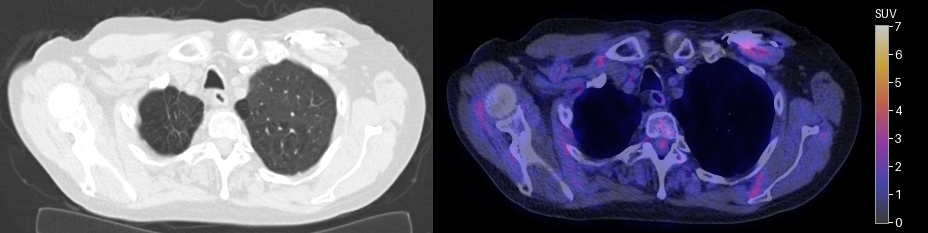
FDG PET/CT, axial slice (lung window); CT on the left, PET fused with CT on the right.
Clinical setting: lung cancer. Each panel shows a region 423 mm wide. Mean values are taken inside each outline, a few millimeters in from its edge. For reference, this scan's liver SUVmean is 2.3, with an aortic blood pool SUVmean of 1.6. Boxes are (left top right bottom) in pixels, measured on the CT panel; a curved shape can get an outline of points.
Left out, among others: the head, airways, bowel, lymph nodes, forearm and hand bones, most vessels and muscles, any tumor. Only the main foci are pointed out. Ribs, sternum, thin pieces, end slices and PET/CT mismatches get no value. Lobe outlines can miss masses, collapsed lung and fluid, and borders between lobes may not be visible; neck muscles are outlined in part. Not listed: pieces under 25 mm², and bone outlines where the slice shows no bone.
Chest.
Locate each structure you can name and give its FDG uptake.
On this slice:
Left upper lobe: (235 59 335 175); SUVmean 0.4, well below the liver
Right upper lobe: (138 85 203 155); SUVmean 0.4, well below the liver
Left deep back muscles: (230 165 261 195); SUVmean 1.3
Right deep back muscles: (184 159 218 192); SUVmean 1.2
Left clavicle: (237 38 257 58); SUVmean 0.9
Right clavicle: (166 38 205 60); SUVmean 1.1
Right humerus: (47 83 82 120); SUVmean 0.7
Left scapula: outline 366,126 380,126 381,131 366,140 365,151 358,166 336,185 332,199 313,201 356,164 362,152
Right scapula: outline 82,106 95,130 98,151 123,177 133,191 134,199 112,171 102,164 91,168 93,193 83,189 87,178 72,150 75,136 59,125 61,120 71,117; SUVmean 1.1
Sternum: (232 33 242 44)
Vertebrae (parts of two levels): (209 113 240 138) and outline 210,142 222,161 229,158 236,144 249,156 248,161 236,163 226,174 226,198 221,197 222,174 212,156 189,163 190,156 196,151 206,150; SUVmean 1.7
Right ribs: (150 71 168 87) and (122 107 135 127) and outline 130,145 137,147 156,162 168,161 195,146 202,145 202,147 188,157 169,161 161,166 142,161 133,152
Left ribs: (265 42 292 63) and (312 65 326 75) and (338 93 345 113) and (241 136 252 151) and outline 338,139 331,158 314,177 293,184 273,181 260,174 262,169 293,182 308,178 321,166 324,154